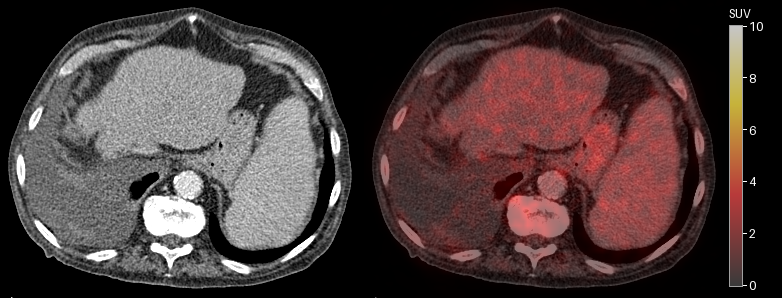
PET/CT with FDG, transverse slice; left: CT; right: fused PET/CT.
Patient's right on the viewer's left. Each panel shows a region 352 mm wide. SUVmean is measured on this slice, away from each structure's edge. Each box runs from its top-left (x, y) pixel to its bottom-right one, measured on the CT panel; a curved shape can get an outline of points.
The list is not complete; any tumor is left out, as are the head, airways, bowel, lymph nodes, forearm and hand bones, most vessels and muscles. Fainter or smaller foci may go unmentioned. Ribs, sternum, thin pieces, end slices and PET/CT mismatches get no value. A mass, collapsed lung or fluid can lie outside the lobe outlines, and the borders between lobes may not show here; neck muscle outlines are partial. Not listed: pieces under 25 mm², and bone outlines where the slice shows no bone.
Level of the lung bases and upper abdomen.
On this slice:
Liver: (69, 45) to (245, 164)
Lower lobe of the left lung: outline (326, 135) (333, 162) (333, 181) (329, 201) (315, 230) (270, 261) (245, 262) (223, 255) (211, 238) (211, 217) (216, 220) (222, 238) (240, 251) (284, 248) (302, 236) (314, 218) (320, 198) (320, 179) (328, 159)
Lower lobe of the right lung: (133, 175) to (156, 196)
Spleen: (225, 97) to (315, 248)
Stomach with its contents: (199, 109) to (256, 184)
Aorta: (174, 171) to (202, 198); mean SUV 1.7
IVC: (133, 142) to (158, 154); mean SUV 1.7
Left paraspinal muscles: (176, 256) to (222, 276); mean SUV 0.8
Right paraspinal muscles: (120, 251) to (164, 273); mean SUV 0.8
Vertebrae (parts of two levels): (143, 198) to (190, 235) and (186, 203) to (201, 210) and outline (151, 246) (164, 246) (171, 251) (177, 248) (192, 248) (188, 253) (177, 256) (172, 262) (172, 267) (169, 268) (165, 257) (158, 251) (154, 251)
Right ribs: (29, 106) to (42, 127) and (17, 154) to (24, 182) and (34, 220) to (58, 245) and (85, 251) to (116, 261)
Left ribs: (306, 79) to (321, 98) and (331, 128) to (339, 153) and (330, 180) to (339, 204) and (283, 234) to (315, 259) and (223, 260) to (252, 273)